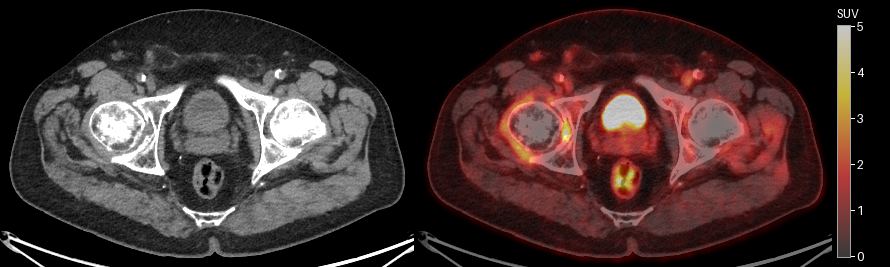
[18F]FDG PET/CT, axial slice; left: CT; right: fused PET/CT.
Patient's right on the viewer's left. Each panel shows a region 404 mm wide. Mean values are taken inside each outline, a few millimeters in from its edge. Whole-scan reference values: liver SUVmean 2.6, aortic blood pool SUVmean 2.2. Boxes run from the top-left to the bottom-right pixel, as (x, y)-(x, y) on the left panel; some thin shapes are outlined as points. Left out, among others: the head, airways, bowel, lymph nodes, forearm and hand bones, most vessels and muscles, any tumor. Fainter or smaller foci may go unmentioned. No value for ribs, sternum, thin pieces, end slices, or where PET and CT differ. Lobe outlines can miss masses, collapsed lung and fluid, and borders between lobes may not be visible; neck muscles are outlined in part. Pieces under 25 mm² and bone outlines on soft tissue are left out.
Pelvic level.
Anatomy and uptake:
- Urinary bladder: (182, 89)-(229, 132); peak over SUV 5, where the scale ends
- Left femoral artery: (275, 70)-(286, 79)
- Right femoral artery: (135, 73)-(144, 82)
- Left femoral vein: (263, 71)-(275, 86)
- Right femoral vein: (145, 77)-(155, 90)
- Left gluteus maximus: (229, 166)-(368, 233); SUVmean about 0.7
- Right gluteus maximus: outline (55, 168) (153, 195) (180, 214) (184, 231) (179, 235) (165, 234) (125, 214) (79, 197) (53, 179); SUVmean about 0.7
- Left gluteus medius: (326, 153)-(350, 171)
- Right gluteus medius: (42, 118)-(79, 167); SUVmean about 0.7
- Right gluteus minimus: outline (72, 126) (81, 141) (104, 161) (90, 159) (74, 146) (69, 137) (69, 130)
- Left iliopsoas: (288, 72)-(324, 103); SUVmean about 0.6
- Right iliopsoas: (92, 70)-(133, 97); SUVmean about 0.8
- Left hip bone: outline (222, 76) (251, 92) (276, 98) (276, 105) (264, 117) (264, 126) (283, 143) (299, 149) (293, 158) (266, 172) (255, 182) (252, 176) (262, 150) (256, 118) (217, 82); SUVmean about 1.2
- Right hip bone around the acetabulum: outline (180, 87) (183, 88) (176, 103) (163, 116) (159, 126) (156, 156) (163, 173) (137, 171) (113, 161) (117, 154) (138, 146) (147, 132) (148, 125) (133, 103) (168, 94); SUVmean about 1.2
- Sacrum: (184, 208)-(233, 224)
- Left femur: (270, 99)-(325, 149); SUVmean about 0.4
- Right femur: (89, 101)-(144, 154); SUVmean about 0.6
Further areas of uptake in the abdomen or pelvis: (198, 178)-(207, 184); peak over SUV 5, where the scale ends.